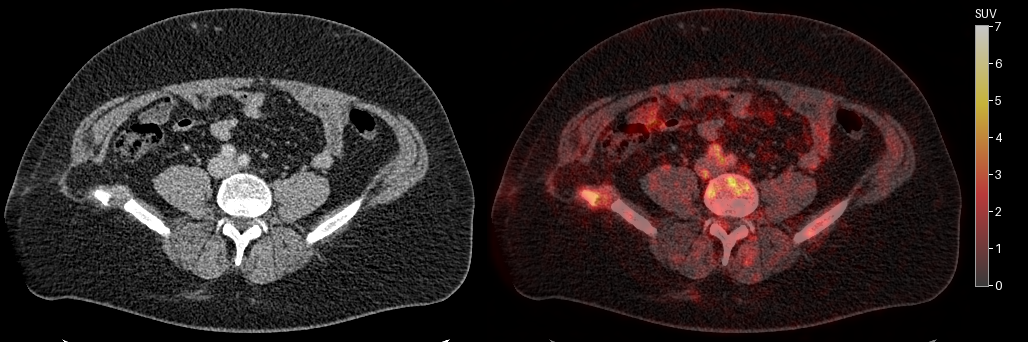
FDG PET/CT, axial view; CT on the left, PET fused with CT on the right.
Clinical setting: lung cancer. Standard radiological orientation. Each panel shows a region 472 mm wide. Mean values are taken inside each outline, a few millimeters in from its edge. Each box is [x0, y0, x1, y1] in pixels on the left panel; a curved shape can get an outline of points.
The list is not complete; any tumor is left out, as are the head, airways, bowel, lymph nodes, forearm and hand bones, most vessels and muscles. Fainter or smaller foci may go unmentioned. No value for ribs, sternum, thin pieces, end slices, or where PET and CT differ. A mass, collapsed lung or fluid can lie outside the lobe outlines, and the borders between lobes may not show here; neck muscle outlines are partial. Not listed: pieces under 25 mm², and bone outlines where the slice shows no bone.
Lower abdomen, at the iliac crests.
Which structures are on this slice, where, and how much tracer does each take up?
| Structure | Location | Uptake |
|---|---|---|
| left common iliac artery | [238, 154, 250, 165] | - |
| right common iliac artery | [221, 145, 234, 157] | - |
| right common iliac vein | [215, 160, 220, 165] | - |
| left deep back muscles | [248, 232, 307, 281] | SUVmean about 1.0 |
| right deep back muscles | [171, 229, 233, 276] | SUVmean about 0.8 |
| left psoas | [274, 172, 325, 217] | SUVmean about 0.9 |
| right psoas | [157, 166, 210, 214] | SUVmean about 1.0 |
| left ilium | outline 362,196 357,212 344,224 308,244 308,234 | SUVmean about 1.9 |
| right ilium | outline 118,187 123,188 140,207 157,217 168,228 168,235 150,229 124,209 126,199 123,198 122,190 115,189 | SUVmean about 1.3 |
| vertebrae (parts of two levels) | [216, 174, 271, 216] and [218, 220, 223, 226] and [259, 220, 268, 230] and outline 224,225 234,228 239,236 253,227 260,230 260,235 250,239 244,246 238,264 235,262 235,242 222,233 | SUVmean about 2.7 |